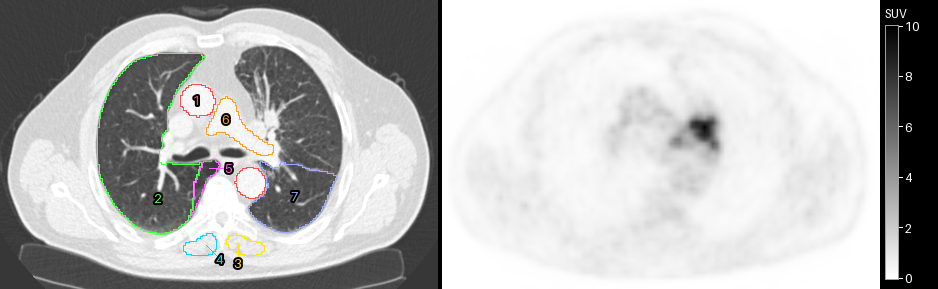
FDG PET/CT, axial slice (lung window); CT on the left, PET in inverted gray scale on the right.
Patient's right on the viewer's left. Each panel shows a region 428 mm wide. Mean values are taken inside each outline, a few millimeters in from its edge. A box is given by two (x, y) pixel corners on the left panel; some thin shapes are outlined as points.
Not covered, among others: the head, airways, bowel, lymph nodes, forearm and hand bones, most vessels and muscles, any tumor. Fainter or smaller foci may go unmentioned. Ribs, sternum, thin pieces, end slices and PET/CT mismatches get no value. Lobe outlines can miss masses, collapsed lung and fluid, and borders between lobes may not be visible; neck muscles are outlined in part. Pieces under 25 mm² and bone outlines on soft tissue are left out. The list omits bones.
The slice passes through the chest.
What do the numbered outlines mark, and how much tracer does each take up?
1: aorta, SUVmean 1.6
2: right upper lobe, SUVmean 0.4
3: left deep back muscles, SUVmean 0.8
4: right deep back muscles, SUVmean 0.8
5: right lower lobe
6: pulmonary artery, SUVmean 1.6 outside the focus
7: left lower lobe, SUVmean 0.4
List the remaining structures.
Left upper lobe: (234, 45)-(341, 174); SUVmean 0.5
A focus of increased uptake lies in the chest, left of the midline, next to the left upper lobe and the pulmonary artery, at (245, 114)-(277, 149); peak SUV 9.7 in this picture. There is a focus of increased uptake at the edge of the pulmonary artery (peak SUV 4.9 in this picture), at (228, 136)-(239, 147).